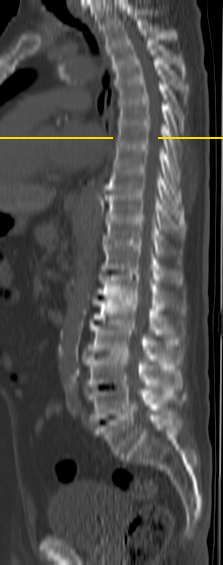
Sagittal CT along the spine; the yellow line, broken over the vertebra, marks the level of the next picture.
The slice is at T7.
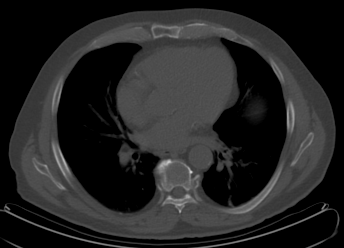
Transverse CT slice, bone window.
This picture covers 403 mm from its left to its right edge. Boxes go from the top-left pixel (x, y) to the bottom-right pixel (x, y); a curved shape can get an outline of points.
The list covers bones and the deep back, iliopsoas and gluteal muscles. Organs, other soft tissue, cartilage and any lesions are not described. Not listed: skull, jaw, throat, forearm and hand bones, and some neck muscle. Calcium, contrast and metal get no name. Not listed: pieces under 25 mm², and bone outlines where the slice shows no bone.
Anatomy:
Part of T6: (176, 206) to (183, 211)
T7 vertebra: (160, 160) to (191, 191) and (162, 195) to (196, 205)
Left 5th rib: (243, 40) to (252, 46)
Left 6th rib: (270, 60) to (283, 83)
Left 7th rib: (286, 102) to (293, 134)
Left 8th rib: outline (280, 169) (270, 190) (254, 207) (240, 213) (227, 212) (254, 199)
Right 6th rib: (52, 80) to (61, 113)
Right 7th rib: outline (52, 144) (57, 145) (70, 173) (70, 184) (59, 167)
Sternum: (151, 24) to (179, 38)
Left scapula: (292, 133) to (313, 164)
Right scapula: outline (33, 159) (44, 164) (52, 177) (62, 185) (63, 189) (59, 188) (47, 175) (39, 172) (33, 163)
Left deep back muscles: (184, 206) to (215, 223)
Right deep back muscles: (147, 207) to (176, 226)